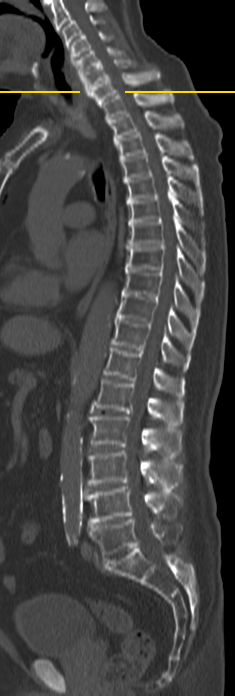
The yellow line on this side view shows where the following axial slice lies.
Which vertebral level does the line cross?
The line runs through the body of C7.
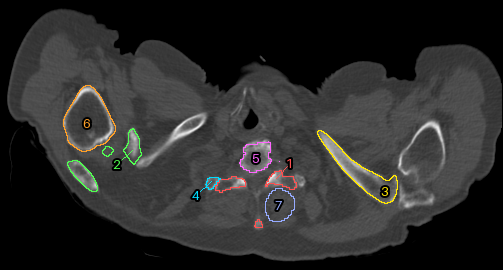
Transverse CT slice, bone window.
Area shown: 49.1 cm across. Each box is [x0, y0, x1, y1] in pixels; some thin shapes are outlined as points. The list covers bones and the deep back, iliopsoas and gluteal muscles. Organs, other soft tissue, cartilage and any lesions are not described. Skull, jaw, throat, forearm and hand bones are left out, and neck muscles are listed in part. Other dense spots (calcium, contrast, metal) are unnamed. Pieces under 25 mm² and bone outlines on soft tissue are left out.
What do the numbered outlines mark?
1: T1 vertebra
2: right scapula
3: left clavicle
4: right 1st rib
5: C7 vertebra
6: right humerus
7: left deep back muscles (part)
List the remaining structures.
Left 1st rib: [293, 174, 304, 186]
Right clavicle: outline 203,112 206,119 199,127 175,141 147,165 135,165 141,156 158,147 184,120
Left humerus: [398, 119, 445, 187]
Left scapula: [398, 180, 433, 208]
Right deep back muscles (part): [215, 191, 251, 220]